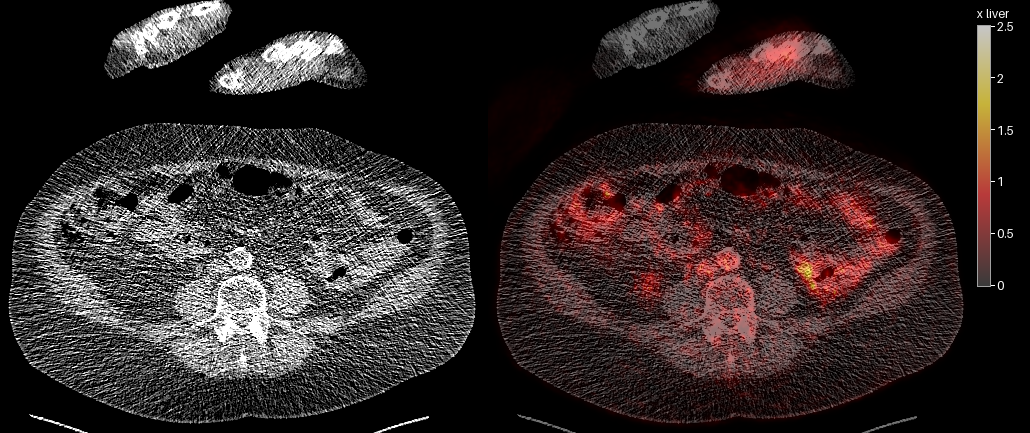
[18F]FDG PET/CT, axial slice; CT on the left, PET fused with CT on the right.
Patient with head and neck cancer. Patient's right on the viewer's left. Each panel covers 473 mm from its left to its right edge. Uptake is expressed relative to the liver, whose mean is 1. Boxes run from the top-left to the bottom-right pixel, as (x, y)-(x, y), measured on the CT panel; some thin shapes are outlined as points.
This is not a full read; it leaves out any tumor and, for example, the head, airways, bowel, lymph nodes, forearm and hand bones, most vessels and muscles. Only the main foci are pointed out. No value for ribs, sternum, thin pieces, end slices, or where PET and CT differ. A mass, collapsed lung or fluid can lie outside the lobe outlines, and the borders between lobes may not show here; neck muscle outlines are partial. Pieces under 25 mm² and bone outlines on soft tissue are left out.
Abdomen.
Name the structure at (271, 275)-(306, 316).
Left psoas, mean uptake 0.2 times the liver's.
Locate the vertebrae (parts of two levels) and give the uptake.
At (198, 275)-(289, 340) and (228, 329)-(233, 336) and (251, 329)-(256, 336) and (240, 355)-(245, 360); mean uptake 0.4 times the liver's.
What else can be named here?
Right psoas: (176, 278)-(212, 320); mean uptake 0.2 times the liver's
Right deep back muscles: (172, 332)-(236, 377); mean uptake 0.2 times the liver's
Aorta: (227, 248)-(251, 270); mean uptake 0.8 times the liver's
Inferior vena cava: (207, 259)-(228, 276); mean uptake 0.8 times the liver's
Left deep back muscles: (250, 329)-(310, 376); mean uptake 0.2 times the liver's